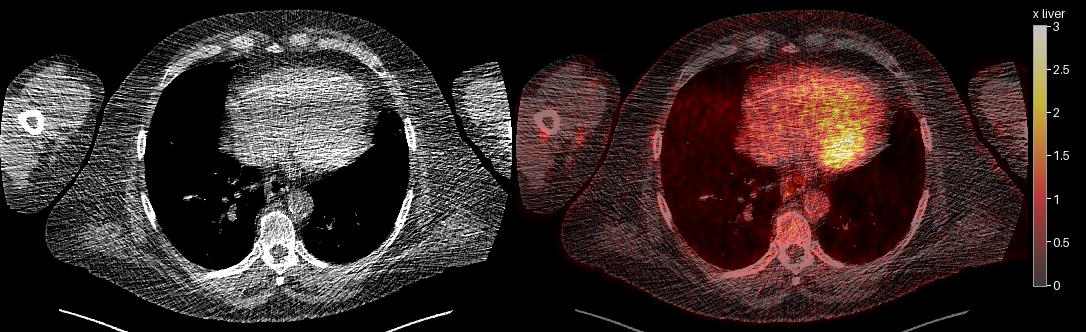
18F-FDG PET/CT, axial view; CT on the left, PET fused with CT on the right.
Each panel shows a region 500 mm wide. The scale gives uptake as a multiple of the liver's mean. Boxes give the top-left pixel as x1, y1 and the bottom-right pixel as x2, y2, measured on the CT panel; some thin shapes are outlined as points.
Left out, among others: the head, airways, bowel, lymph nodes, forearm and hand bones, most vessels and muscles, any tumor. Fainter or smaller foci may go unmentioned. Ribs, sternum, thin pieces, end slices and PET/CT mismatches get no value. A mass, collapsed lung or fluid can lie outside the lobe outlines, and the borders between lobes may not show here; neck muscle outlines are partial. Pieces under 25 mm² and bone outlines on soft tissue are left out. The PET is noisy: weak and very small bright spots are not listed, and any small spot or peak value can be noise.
The slice passes through the chest.
Anatomy and uptake:
Left lower lobe: x1=301 y1=145 x2=406 y2=264; mean uptake 0.2 times the liver's
Right lower lobe: x1=149 y1=153 x2=263 y2=270; mean uptake 0.3 times the liver's
Right middle lobe: x1=144 y1=59 x2=248 y2=187; mean uptake 0.4 times the liver's
Left upper lobe: x1=370 y1=111 x2=404 y2=149; mean uptake 0.2 times the liver's
Myocardium: x1=288 y1=84 x2=368 y2=174; mean uptake 1.4 times the liver's
Right atrium: x1=231 y1=106 x2=282 y2=156; mean uptake 1.0 times the liver's
Left ventricle: x1=303 y1=101 x2=356 y2=159
Right ventricle: x1=246 y1=67 x2=353 y2=140; mean uptake 1.1 times the liver's
Aorta: x1=287 y1=191 x2=314 y2=221; mean uptake 0.8 times the liver's
Inferior vena cava: x1=235 y1=147 x2=252 y2=166
Left deep back muscles: x1=286 y1=265 x2=335 y2=290; mean uptake 0.3 times the liver's
Right deep back muscles: x1=226 y1=266 x2=273 y2=291; mean uptake 0.4 times the liver's
Left humerus: x1=508 y1=125 x2=511 y2=141
Right humerus: x1=17 y1=109 x2=43 y2=135; mean uptake 0.4 times the liver's
Vertebrae (parts of three levels): x1=260 y1=212 x2=295 y2=259 and x1=266 y1=260 x2=296 y2=273 and x1=277 y1=277 x2=282 y2=284; mean uptake 1.1 times the liver's
Right ribs: x1=137 y1=130 x2=145 y2=159 and x1=142 y1=195 x2=154 y2=228 and outline 256,243 261,248 260,254 247,268 226,276 210,276 213,272 242,261
Left ribs: x1=405 y1=119 x2=414 y2=149 and x1=387 y1=191 x2=412 y2=245 and x1=295 y1=242 x2=327 y2=267